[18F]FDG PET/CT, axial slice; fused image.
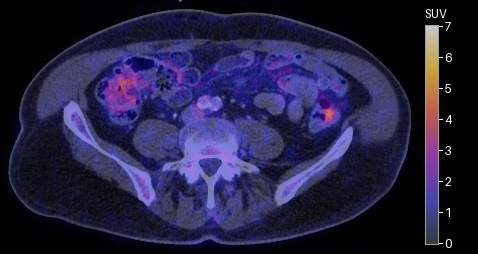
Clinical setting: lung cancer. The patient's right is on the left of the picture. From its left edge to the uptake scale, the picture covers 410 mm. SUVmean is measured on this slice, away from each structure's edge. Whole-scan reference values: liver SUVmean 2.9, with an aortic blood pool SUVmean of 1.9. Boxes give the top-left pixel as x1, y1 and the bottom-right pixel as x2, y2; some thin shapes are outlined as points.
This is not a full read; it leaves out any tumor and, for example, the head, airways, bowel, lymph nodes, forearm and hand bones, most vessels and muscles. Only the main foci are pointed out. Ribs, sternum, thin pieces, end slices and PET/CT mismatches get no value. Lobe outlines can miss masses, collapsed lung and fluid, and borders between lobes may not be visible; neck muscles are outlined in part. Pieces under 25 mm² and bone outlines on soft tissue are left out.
Pelvis.
Anatomy and uptake:
- Left common iliac artery: x1=211 y1=98 x2=222 y2=111
- Right common iliac artery: x1=197 y1=96 x2=210 y2=109
- Inferior vena cava: x1=183 y1=105 x2=199 y2=118
- Left deep back muscles: x1=218 y1=185 x2=270 y2=226; SUVmean 0.7
- Right deep back muscles: x1=157 y1=181 x2=205 y2=226; SUVmean 0.6
- Left gluteus medius: x1=311 y1=161 x2=339 y2=184
- Right gluteus medius: outline 66,133 114,162 130,178 133,191 124,191 116,181 81,163 72,154; SUVmean 0.6
- Left psoas: x1=238 y1=119 x2=280 y2=158; SUVmean 0.8
- Right psoas: x1=134 y1=119 x2=176 y2=157; SUVmean 0.8
- Right iliacus: outline 98,138 117,145 130,153 139,164 132,164 118,157 104,148
- Left ilium: outline 348,127 353,132 347,149 303,181 287,201 277,205 275,190 278,185 324,158; SUVmean 1.4
- Right ilium: outline 71,101 79,105 88,131 104,149 147,173 154,192 150,205 138,198 131,176 113,158 98,151 69,128 64,121 64,107; SUVmean 1.8
- Vertebrae (parts of two levels): outline 192,135 205,139 224,139 233,135 237,144 233,154 256,167 256,171 241,171 239,174 229,174 221,169 213,185 211,208 208,206 208,182 199,171 194,169 186,175 177,169 163,169 169,162 185,157 185,142 and x1=221 y1=170 x2=230 y2=178 and x1=188 y1=172 x2=197 y2=181; SUVmean 1.8